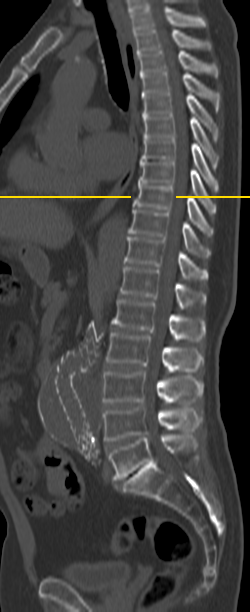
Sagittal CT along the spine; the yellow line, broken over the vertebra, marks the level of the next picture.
The slice is at T9.
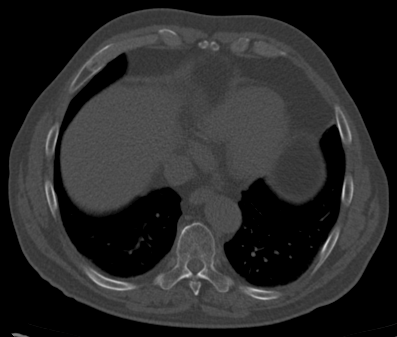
CT, axial slice, bone window.
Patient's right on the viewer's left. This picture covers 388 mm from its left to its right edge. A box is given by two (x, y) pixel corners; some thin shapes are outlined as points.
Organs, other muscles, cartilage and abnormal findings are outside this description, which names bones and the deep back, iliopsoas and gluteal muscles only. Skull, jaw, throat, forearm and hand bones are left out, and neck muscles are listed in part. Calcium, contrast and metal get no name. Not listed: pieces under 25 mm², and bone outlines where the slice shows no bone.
[{"structure": "part of T8", "location": "(188, 281)-(199, 293)"}, {"structure": "T9 vertebra", "location": "(160, 222)-(229, 292)"}, {"structure": "left 6th rib", "location": "(335, 106)-(351, 144)"}, {"structure": "left 7th rib", "location": "(341, 177)-(352, 205)"}, {"structure": "left 8th rib", "location": "outline (336, 228) (338, 233) (332, 249) (322, 264) (312, 273) (318, 264) (319, 254) (323, 246)"}, {"structure": "left 9th rib", "location": "(239, 286)-(278, 299) and (226, 277)-(232, 285)"}, {"structure": "right 6th rib", "location": "outline (111, 42) (115, 45) (113, 50) (115, 52) (108, 60) (106, 58) (108, 53) (104, 48) (91, 65) (92, 68) (100, 66) (97, 72) (70, 92) (70, 85) (82, 66)"}, {"structure": "right 7th rib", "location": "(45, 123)-(57, 155)"}, {"structure": "right 8th rib", "location": "(45, 182)-(57, 219)"}, {"structure": "right 9th rib", "location": "outline (85, 268) (107, 279) (134, 283) (138, 287) (118, 290) (101, 286) (90, 278) and (154, 273)-(164, 283)"}, {"structure": "sternum", "location": "(210, 43)-(216, 49)"}, {"structure": "left deep back muscles", "location": "(201, 285)-(246, 310)"}, {"structure": "right deep back muscles", "location": "(139, 283)-(189, 307)"}]